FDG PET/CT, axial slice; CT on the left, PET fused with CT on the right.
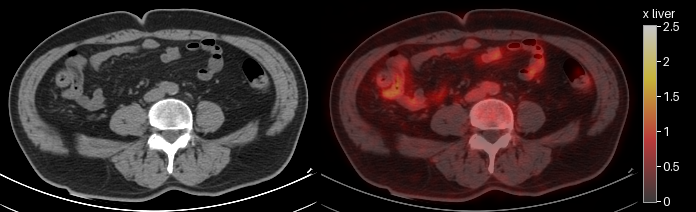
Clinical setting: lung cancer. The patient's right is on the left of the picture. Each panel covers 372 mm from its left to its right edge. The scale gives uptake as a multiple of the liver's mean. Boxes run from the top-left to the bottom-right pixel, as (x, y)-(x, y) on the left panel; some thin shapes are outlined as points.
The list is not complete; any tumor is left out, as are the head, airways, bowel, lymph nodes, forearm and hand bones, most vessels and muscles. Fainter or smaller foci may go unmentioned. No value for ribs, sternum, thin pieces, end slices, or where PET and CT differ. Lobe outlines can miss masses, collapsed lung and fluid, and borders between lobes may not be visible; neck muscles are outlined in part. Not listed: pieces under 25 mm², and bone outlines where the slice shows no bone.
Abdomen.
The left common iliac artery is at (170, 84)-(177, 93). Right common iliac artery: (159, 82)-(169, 91). The inferior vena cava is at (146, 89)-(163, 100). The left deep back muscles are at (177, 144)-(227, 183), mean uptake 0.2 times the liver's. The right deep back muscles are at (115, 145)-(165, 185), mean uptake 0.2 times the liver's. Left psoas, (197, 102)-(221, 131), mean uptake 0.2 times the liver's. Right psoas, (112, 105)-(145, 134), mean uptake 0.2 times the liver's. The vertebrae (parts of two levels) are at (149, 99)-(191, 129) and outline (187, 134) (194, 137) (189, 138) (184, 146) (176, 149) (169, 172) (168, 154) (162, 148) (152, 148) (151, 145) (157, 137) (172, 145) and (148, 135)-(154, 145), mean uptake 0.7 times the liver's.